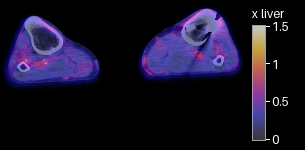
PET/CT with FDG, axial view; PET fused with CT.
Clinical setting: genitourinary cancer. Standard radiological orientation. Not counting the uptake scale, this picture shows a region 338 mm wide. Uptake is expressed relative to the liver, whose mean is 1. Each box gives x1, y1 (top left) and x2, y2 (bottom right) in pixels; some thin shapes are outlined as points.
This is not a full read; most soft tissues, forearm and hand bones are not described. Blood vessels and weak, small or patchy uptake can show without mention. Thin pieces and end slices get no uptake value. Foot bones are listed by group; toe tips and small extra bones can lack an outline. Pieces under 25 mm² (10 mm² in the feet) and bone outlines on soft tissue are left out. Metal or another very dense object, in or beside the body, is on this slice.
Lower legs.
Left fibula at x1=213 y1=55 x2=223 y2=65. Right fibula at x1=17 y1=61 x2=29 y2=71. Left tibia x1=182 y1=9 x2=218 y2=45: mean uptake 0.2 times the liver's. Right tibia, x1=25 y1=16 x2=62 y2=54, mean uptake 0.2 times the liver's.